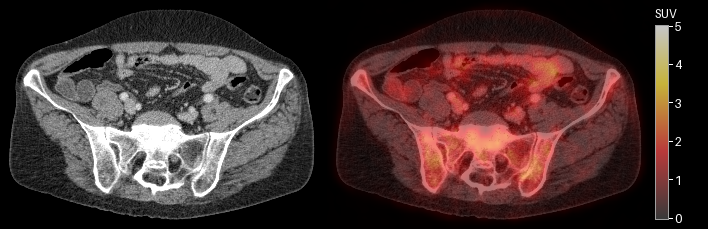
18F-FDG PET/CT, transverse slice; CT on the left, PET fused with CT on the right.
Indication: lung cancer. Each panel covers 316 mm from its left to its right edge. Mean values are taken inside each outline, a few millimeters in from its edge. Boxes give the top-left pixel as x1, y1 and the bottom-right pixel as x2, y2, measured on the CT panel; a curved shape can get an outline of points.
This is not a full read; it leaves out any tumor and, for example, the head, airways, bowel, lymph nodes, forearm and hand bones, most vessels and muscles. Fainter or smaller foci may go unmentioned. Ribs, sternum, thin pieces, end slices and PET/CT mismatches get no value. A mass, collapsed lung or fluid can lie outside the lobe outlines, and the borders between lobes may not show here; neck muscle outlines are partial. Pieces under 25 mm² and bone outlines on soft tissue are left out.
Pelvis.
The left iliac artery is at x1=204 y1=94 x2=212 y2=101. Right iliac artery at x1=119 y1=93 x2=128 y2=99. Left iliac vein: x1=179 y1=111 x2=197 y2=121. Right iliac vein at x1=124 y1=99 x2=135 y2=113. Left deep back muscles: x1=161 y1=191 x2=186 y2=202. The right deep back muscles are at x1=119 y1=179 x2=149 y2=199, SUVmean 0.6. Left gluteus maximus, outline 275,150 283,150 283,156 271,172 228,195 219,195 221,183 230,174, SUVmean 0.6. Right gluteus maximus x1=62 y1=154 x2=89 y2=187: SUVmean 0.6. Left gluteus medius, outline 289,93 294,93 299,99 299,115 291,132 262,152 226,169 224,160 233,143 246,131 271,119, SUVmean 0.6. Right gluteus medius outline 29,93 45,100 77,128 91,150 88,162 82,161 42,129 33,112: SUVmean 0.6. Left iliopsoas, x1=201 y1=90 x2=272 y2=130, SUVmean 0.8. The right iliopsoas is at x1=50 y1=86 x2=120 y2=124, SUVmean 0.9. The left ilium is at outline 284,68 292,77 283,86 279,98 268,112 247,122 231,137 214,186 205,195 196,195 192,182 206,159 210,133 225,133 260,113 272,101 280,71, SUVmean 1.9. Right ilium, outline 33,69 38,71 43,89 55,102 72,111 82,122 103,126 103,135 118,167 118,178 108,192 96,186 90,140 78,120 24,83 27,73, SUVmean 1.9. Sacrum, x1=106 y1=123 x2=208 y2=193, SUVmean 1.9.